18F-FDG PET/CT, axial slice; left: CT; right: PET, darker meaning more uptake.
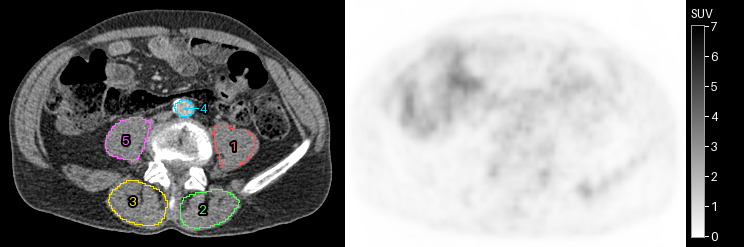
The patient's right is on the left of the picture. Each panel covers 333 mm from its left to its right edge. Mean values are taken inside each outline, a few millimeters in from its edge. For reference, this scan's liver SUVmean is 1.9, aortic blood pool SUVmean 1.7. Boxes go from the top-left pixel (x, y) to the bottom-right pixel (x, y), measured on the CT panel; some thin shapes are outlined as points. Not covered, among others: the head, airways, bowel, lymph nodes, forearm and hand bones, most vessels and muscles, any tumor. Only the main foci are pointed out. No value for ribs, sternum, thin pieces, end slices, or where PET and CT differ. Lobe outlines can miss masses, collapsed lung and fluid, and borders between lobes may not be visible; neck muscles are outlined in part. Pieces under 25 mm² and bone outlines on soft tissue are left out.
Lower abdomen, at the iliac crests.
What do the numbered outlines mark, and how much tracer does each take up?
1: left psoas muscle, mean SUV 0.5
2: left paraspinal muscles, mean SUV 0.4
3: right paraspinal muscles, mean SUV 0.5
4: aorta
5: right psoas muscle, mean SUV 0.4
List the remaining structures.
Left iliac bone: outline (306, 139) (310, 140) (307, 150) (290, 167) (258, 190) (251, 193) (242, 191) (255, 177) (290, 156); mean SUV 0.9
Vertebrae (parts of two levels): outline (183, 123) (190, 123) (204, 131) (211, 149) (208, 158) (205, 158) (200, 151) (197, 137) (191, 134) (188, 128) (179, 127) and outline (154, 148) (160, 151) (176, 152) (179, 156) (160, 159) (165, 171) (155, 171) (153, 175) (145, 179) (149, 162) (155, 158) and (189, 168) to (205, 184) and (149, 172) to (168, 185) and (185, 177) to (201, 188); mean SUV 1.2